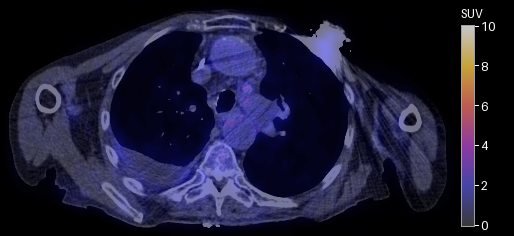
18F-FDG PET/CT, axial slice; PET fused with CT.
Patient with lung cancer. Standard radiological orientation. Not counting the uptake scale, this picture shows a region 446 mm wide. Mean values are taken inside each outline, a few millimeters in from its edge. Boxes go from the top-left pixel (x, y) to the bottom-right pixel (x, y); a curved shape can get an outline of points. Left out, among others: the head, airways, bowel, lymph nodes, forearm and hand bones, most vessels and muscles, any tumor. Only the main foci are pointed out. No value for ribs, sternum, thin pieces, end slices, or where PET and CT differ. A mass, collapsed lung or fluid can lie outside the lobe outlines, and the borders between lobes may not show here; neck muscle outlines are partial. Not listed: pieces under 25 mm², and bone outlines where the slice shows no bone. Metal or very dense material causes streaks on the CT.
Chest.
Structures:
- Left lower lobe: (244, 136) to (321, 195); SUVmean 0.6
- Left upper lobe: (258, 32) to (346, 177); SUVmean 0.5
- Right upper lobe: (111, 33) to (212, 165); SUVmean 0.5
- Aorta: (213, 39) to (254, 74) and (225, 118) to (255, 149); SUVmean 1.9
- Pulmonary artery: (248, 98) to (270, 127)
- Left deep back muscles: (224, 199) to (254, 215); SUVmean 0.9
- Right deep back muscles: (178, 198) to (214, 214); SUVmean 1.1
- Left humerus: (399, 104) to (420, 131); SUVmean 0.5
- Right humerus: (36, 84) to (60, 112); SUVmean 0.4
- Right scapula: outline (105, 181) (141, 213) (139, 221) (107, 194) (102, 186); SUVmean 1.0
- Sternum: (202, 15) to (251, 29)
- Vertebrae (parts of two levels): (201, 141) to (240, 178) and (185, 180) to (218, 201) and (222, 180) to (252, 206) and (215, 195) to (223, 214); SUVmean 2.0
- Right ribs: (144, 28) to (167, 46) and (111, 68) to (123, 87) and (102, 112) to (109, 129) and (107, 147) to (117, 166) and outline (197, 170) (203, 176) (201, 182) (188, 189) (178, 200) (165, 194) (168, 190) (192, 179) and (124, 178) to (144, 195)
- Left ribs: (319, 55) to (335, 74) and (344, 85) to (352, 103) and (344, 127) to (352, 147) and (322, 165) to (340, 189) and outline (240, 172) (259, 191) (289, 199) (295, 204) (277, 206) (259, 203) (247, 189) (237, 183)